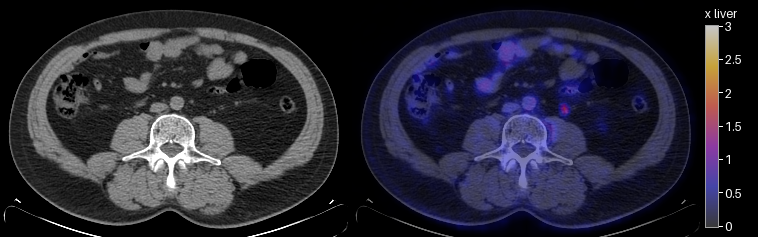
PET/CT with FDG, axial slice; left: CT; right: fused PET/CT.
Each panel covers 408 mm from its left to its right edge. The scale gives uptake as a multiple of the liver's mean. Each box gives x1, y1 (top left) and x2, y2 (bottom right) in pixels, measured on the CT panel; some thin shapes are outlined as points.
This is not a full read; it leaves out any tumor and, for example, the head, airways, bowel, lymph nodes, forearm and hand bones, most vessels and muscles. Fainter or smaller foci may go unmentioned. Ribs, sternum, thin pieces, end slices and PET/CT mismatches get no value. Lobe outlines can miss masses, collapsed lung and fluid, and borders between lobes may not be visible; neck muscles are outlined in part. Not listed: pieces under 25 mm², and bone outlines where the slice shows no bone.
The slice passes through the abdomen.
| Structure | Location | Uptake |
|---|---|---|
| aorta | x1=170 y1=96 x2=184 y2=109 | - |
| IVC | x1=151 y1=103 x2=166 y2=111 | - |
| left paraspinal muscles | x1=178 y1=165 x2=230 y2=209 | about 0.2 x liver |
| right paraspinal muscles | x1=110 y1=162 x2=165 y2=206 | about 0.2 x liver |
| left psoas muscle | x1=198 y1=118 x2=231 y2=155 | about 0.3 x liver |
| right psoas muscle | x1=114 y1=115 x2=148 y2=152 | about 0.3 x liver |
| vertebrae (parts of two levels) | outline 169,115 184,118 192,126 195,149 219,161 219,164 207,160 189,163 178,158 173,164 171,185 167,181 169,166 163,158 158,157 152,167 143,157 123,159 147,148 151,140 152,125 160,117 and x1=155 y1=161 x2=161 y2=168 and x1=179 y1=162 x2=183 y2=166 | about 0.4 x liver |